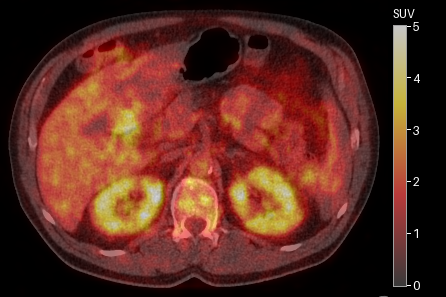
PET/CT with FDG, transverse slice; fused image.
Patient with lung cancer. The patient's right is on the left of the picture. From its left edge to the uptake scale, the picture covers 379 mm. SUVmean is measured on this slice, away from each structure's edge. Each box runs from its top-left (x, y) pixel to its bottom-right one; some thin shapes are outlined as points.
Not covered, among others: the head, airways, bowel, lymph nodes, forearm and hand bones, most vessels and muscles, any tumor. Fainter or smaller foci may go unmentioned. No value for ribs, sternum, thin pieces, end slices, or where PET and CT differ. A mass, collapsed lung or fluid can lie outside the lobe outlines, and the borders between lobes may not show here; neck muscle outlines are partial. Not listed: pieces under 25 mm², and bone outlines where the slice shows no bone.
Abdominal level.
| Structure | Location | Uptake |
|---|---|---|
| left adrenal gland | (225, 149) to (243, 157) | - |
| left kidney | (228, 166) to (300, 233) | SUVmean 3.5, above the liver |
| right kidney | (90, 175) to (160, 234) | SUVmean 3.6, above the liver |
| liver | (36, 41) to (189, 230) | SUVmean 2.1 |
| pancreas | (161, 91) to (196, 137) | SUVmean 1.4, below the liver |
| spleen | (308, 88) to (350, 217) | SUVmean 1.6, below the liver |
| stomach | (170, 28) to (241, 90) | SUVmean 0.1, well below the liver |
| aorta | (190, 151) to (212, 174) | SUVmean 2.2, similar to the liver |
| inferior vena cava | (162, 149) to (180, 161) | - |
| portal and splenic vein | (181, 111) to (198, 130) | - |
| left deep back muscles | (201, 235) to (275, 271) | SUVmean 0.8 |
| right deep back muscles | (119, 240) to (190, 271) | SUVmean 0.9 |
| vertebra | (171, 177) to (218, 244) | SUVmean 2.6 |
| right ribs | (28, 138) to (35, 147) and (42, 209) to (53, 222) and (99, 251) to (124, 254) | - |
| left ribs | (351, 129) to (358, 147) and (338, 203) to (346, 216) and (282, 243) to (300, 250) | - |
On PET there is increased uptake at (234, 188) to (244, 200), (275, 185) to (290, 198) and (286, 200) to (292, 211), in or next to the left kidney (brightest of these: peak above SUV 5, the top of the scale). Increased uptake in or close to the right kidney lies at (98, 186) to (121, 210), (140, 205) to (149, 221) and (147, 185) to (161, 204); highest among them: peak above SUV 5, the top of the scale.
There is increased uptake at (123, 124) to (135, 134) (peak SUV 4.6 in this picture).